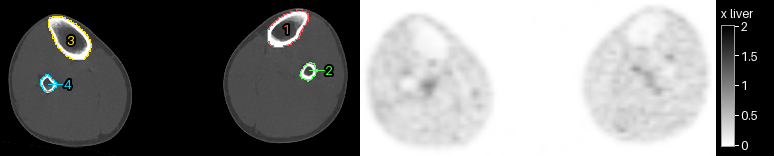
[18F]FDG PET/CT, transverse slice (bone window); left: CT; right: PET, darker meaning more uptake.
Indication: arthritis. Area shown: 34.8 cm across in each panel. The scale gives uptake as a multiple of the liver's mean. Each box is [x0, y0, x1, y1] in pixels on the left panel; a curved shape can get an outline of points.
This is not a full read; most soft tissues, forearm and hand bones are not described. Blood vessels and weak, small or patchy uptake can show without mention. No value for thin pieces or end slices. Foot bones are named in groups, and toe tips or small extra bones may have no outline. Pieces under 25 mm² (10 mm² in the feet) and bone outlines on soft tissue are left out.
The slice passes through the lower legs.
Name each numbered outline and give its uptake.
1: left tibia, about 0.1 x liver
2: left fibula, about 0.1 x liver
3: right tibia, about 0.1 x liver
4: right fibula